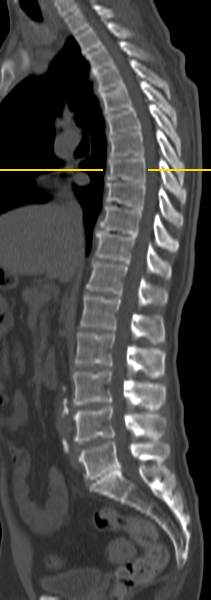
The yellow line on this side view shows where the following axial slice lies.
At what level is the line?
The slice is at T8.
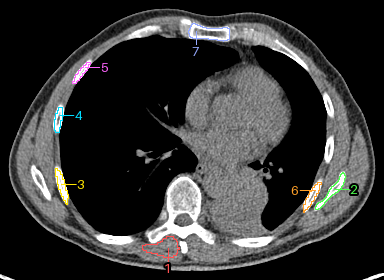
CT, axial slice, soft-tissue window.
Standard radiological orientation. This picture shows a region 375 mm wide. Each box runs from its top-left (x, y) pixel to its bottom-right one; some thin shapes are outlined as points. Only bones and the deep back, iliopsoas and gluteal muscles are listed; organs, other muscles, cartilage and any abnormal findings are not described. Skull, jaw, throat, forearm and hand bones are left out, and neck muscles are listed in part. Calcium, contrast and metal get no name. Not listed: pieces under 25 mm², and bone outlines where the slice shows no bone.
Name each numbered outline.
1: right deep back muscles
2: left scapula
3: right 7th rib
4: right 6th rib
5: right 5th rib
6: left 7th rib
7: sternum
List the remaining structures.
Part of T7: (179, 241) to (186, 252)
T8 vertebra: (147, 178) to (214, 243)
Left 4th rib: (274, 40) to (307, 69)
Left 5th rib: (323, 94) to (333, 116)
Left 6th rib: (325, 137) to (333, 163)
Left 8th rib: (231, 238) to (270, 246)
Right 8th rib: (98, 234) to (133, 243) and (161, 212) to (165, 220)
Right scapula: (31, 166) to (50, 199)
Left deep back muscles: (189, 238) to (228, 258)